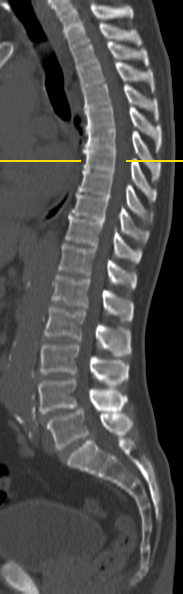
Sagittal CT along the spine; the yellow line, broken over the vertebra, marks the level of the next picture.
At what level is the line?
The line crosses the T8 vertebral body.
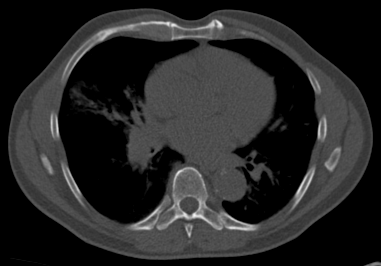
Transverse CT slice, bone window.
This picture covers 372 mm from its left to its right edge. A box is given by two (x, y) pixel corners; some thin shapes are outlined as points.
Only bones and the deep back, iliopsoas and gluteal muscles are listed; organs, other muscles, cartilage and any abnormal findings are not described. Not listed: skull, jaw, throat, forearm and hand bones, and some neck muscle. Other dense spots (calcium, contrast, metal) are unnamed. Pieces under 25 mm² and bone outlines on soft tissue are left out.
Anatomy:
- Part of T7: (185, 223)-(192, 236)
- T8 vertebra: (156, 168)-(221, 228)
- Left 5th rib: (307, 69)-(320, 93)
- Left 6th rib: (318, 117)-(326, 142)
- Left 7th rib: (288, 168)-(314, 211)
- Left 8th rib: (218, 210)-(257, 230)
- Right 5th rib: outline (101, 31) (106, 36) (101, 41) (94, 42) (81, 55) (62, 82) (65, 66) (74, 52)
- Right 6th rib: (51, 114)-(58, 139)
- Right 7th rib: (62, 163)-(84, 207)
- Right 8th rib: outline (166, 196) (169, 197) (170, 203) (163, 209) (151, 228) (130, 227) (150, 215) (162, 204)
- Sternum: (170, 23)-(211, 39)
- Left scapula: (325, 147)-(340, 171)
- Right scapula: (41, 155)-(52, 173)
- Left deep back muscles: (193, 223)-(237, 245)
- Right deep back muscles: (142, 223)-(184, 247)